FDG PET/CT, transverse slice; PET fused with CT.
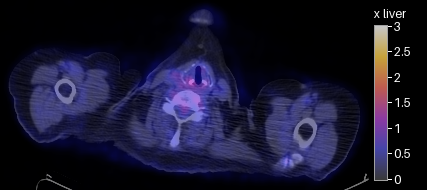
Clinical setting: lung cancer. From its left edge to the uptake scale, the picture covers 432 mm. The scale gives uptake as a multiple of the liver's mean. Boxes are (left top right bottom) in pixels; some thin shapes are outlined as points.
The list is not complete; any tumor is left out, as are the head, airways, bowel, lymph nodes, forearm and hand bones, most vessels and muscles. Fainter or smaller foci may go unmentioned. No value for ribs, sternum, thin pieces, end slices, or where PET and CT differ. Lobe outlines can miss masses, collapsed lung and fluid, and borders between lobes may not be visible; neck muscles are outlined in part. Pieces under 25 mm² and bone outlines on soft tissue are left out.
The slice passes through the middle of the neck.
Left deep back muscles (part), (182 124 205 145), mean uptake 0.4 times the liver's. Right deep back muscles (part), (153 116 171 139), mean uptake 0.4 times the liver's. The left humerus is at (294 116 316 147), mean uptake 0.2 times the liver's. The right humerus is at (55 77 74 102), mean uptake 0.3 times the liver's. The left scapula is at (290 155 300 164). Cervical vertebrae (parts of three levels) at (179 90 197 97) and (163 94 204 114) and (174 112 205 122) and (170 128 179 146).